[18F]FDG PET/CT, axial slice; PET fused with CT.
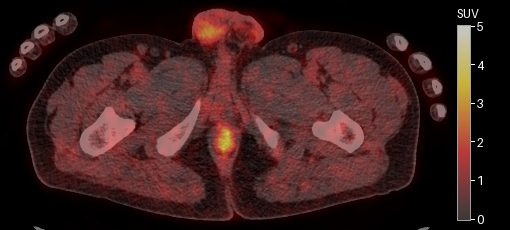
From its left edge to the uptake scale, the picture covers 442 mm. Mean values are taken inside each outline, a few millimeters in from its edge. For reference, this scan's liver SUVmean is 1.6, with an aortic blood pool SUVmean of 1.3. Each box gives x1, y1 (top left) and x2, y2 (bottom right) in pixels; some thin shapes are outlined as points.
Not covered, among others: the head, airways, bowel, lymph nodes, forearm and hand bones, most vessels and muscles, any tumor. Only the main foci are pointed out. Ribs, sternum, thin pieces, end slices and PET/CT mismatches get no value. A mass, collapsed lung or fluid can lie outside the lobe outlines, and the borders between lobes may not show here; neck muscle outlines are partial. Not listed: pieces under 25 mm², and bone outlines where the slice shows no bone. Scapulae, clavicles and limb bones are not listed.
Pelvis.
Left gluteus maximus x1=257 y1=158 x2=381 y2=200: SUVmean about 0.7. Right gluteus maximus x1=70 y1=158 x2=203 y2=201: SUVmean about 0.8. The right iliopsoas is at x1=111 y1=96 x2=119 y2=106. The left hip bone is at x1=255 y1=118 x2=277 y2=148. The right hip bone is at outline 195,103 199,103 199,109 184,143 173,154 160,154 157,149 160,136 185,120, SUVmean about 0.9.